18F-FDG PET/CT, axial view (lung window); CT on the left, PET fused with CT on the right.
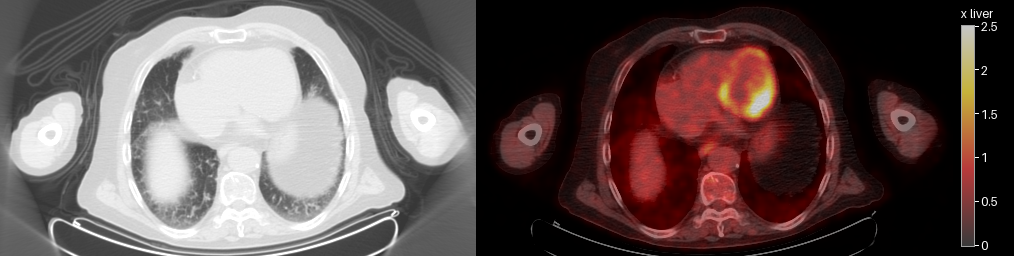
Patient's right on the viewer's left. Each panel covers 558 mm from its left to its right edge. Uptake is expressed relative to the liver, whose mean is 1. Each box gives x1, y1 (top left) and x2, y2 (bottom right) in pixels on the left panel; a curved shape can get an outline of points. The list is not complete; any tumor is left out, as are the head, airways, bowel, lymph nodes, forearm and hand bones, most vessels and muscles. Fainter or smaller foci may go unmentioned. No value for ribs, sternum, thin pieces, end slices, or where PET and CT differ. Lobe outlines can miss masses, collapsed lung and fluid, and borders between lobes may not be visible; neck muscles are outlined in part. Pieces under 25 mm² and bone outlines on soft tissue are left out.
Lower chest and upper abdomen.
Liver: x1=154 y1=136 x2=180 y2=194. The left lower lobe is at outline 344,139 343,175 326,207 316,216 304,221 286,220 274,212 259,188 263,151 266,151 273,179 282,190 296,196 311,196 319,194 335,180 341,162 341,141 and x1=328 y1=98 x2=343 y2=129, mean uptake 0.4 times the liver's. Right lower lobe x1=131 y1=131 x2=218 y2=229: mean uptake 0.4 times the liver's. Right middle lobe x1=131 y1=46 x2=193 y2=143: mean uptake 0.3 times the liver's. Left upper lobe, x1=290 y1=46 x2=334 y2=102, mean uptake 0.3 times the liver's. Stomach at x1=272 y1=123 x2=296 y2=161. Myocardium, outline 264,49 282,51 290,60 295,77 294,97 290,106 272,121 264,118 280,105 287,90 286,66 277,55 267,54 256,63 251,81 242,97 243,108 233,98 247,64, mean uptake 1.5 times the liver's. The left atrium is at x1=240 y1=114 x2=257 y2=130. The right atrium is at x1=175 y1=78 x2=232 y2=132, mean uptake 0.7 times the liver's. Left ventricle, x1=243 y1=55 x2=286 y2=118, mean uptake 1.0 times the liver's. Right ventricle x1=201 y1=49 x2=259 y2=98: mean uptake 0.7 times the liver's. Aorta x1=228 y1=146 x2=259 y2=171: mean uptake 0.7 times the liver's. Inferior vena cava at x1=200 y1=123 x2=223 y2=136. Left deep back muscles x1=245 y1=221 x2=277 y2=235: mean uptake 0.4 times the liver's. Right deep back muscles x1=204 y1=222 x2=235 y2=238: mean uptake 0.4 times the liver's. Left humerus x1=411 y1=109 x2=434 y2=130: mean uptake 0.2 times the liver's. Right humerus x1=39 y1=123 x2=61 y2=145: mean uptake 0.2 times the liver's. The sternum is at x1=216 y1=29 x2=246 y2=42. The vertebrae (parts of two levels) are at x1=221 y1=173 x2=255 y2=204 and x1=214 y1=208 x2=266 y2=227 and x1=237 y1=222 x2=242 y2=236, mean uptake 0.8 times the liver's. The right ribs are at x1=136 y1=64 x2=150 y2=90 and x1=124 y1=113 x2=131 y2=132 and x1=123 y1=144 x2=130 y2=164 and x1=129 y1=181 x2=141 y2=206 and x1=162 y1=227 x2=196 y2=237. Left ribs at x1=312 y1=52 x2=332 y2=83 and x1=339 y1=101 x2=348 y2=123 and x1=346 y1=138 x2=353 y2=158 and x1=338 y1=173 x2=349 y2=195 and outline 322,213 325,213 324,218 310,228 291,228 309,222.